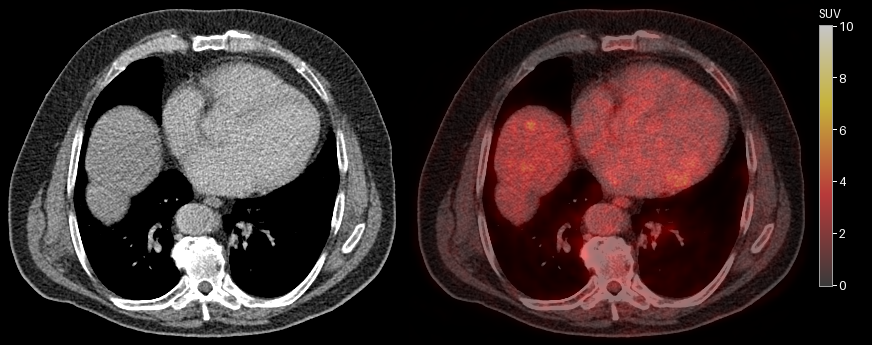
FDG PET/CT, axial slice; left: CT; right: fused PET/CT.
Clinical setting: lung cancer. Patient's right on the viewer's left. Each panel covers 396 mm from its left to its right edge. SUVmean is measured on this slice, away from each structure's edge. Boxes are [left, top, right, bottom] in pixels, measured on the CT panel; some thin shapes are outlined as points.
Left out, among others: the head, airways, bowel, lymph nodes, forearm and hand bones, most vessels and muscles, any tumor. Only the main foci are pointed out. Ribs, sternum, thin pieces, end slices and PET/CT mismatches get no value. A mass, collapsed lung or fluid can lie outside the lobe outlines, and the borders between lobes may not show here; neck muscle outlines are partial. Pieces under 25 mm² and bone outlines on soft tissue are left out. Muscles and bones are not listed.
Lower chest and upper abdomen.
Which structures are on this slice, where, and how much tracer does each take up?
| Structure | Location | Uptake |
|---|---|---|
| liver | [85, 107, 160, 222] | SUVmean 3.0 |
| left lower lobe | [222, 180, 337, 296] | SUVmean 0.9 |
| right lower lobe | [75, 146, 191, 299] | SUVmean 0.8 |
| right middle lobe | [85, 58, 163, 136] | SUVmean 0.2 |
| left upper lobe | [296, 132, 338, 188] | SUVmean 0.5 |
| myocardium | outline 275,94 305,97 317,110 320,137 305,168 294,179 277,188 253,188 250,181 272,177 285,170 303,151 312,131 309,112 297,103 275,106 251,125 241,125 230,117 259,98 | SUVmean 2.5 |
| left atrium | [186, 144, 251, 193] | SUVmean 2.8 |
| right atrium | [161, 87, 203, 156] | SUVmean 2.1 |
| left ventricle | [221, 104, 311, 179] | SUVmean 2.6 |
| right ventricle | [195, 63, 297, 114] | SUVmean 2.3 |
| aorta | [175, 204, 217, 233] | SUVmean 2.4 |